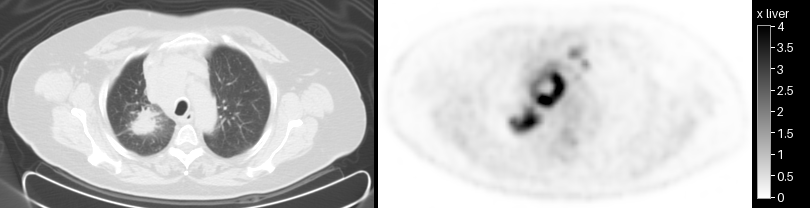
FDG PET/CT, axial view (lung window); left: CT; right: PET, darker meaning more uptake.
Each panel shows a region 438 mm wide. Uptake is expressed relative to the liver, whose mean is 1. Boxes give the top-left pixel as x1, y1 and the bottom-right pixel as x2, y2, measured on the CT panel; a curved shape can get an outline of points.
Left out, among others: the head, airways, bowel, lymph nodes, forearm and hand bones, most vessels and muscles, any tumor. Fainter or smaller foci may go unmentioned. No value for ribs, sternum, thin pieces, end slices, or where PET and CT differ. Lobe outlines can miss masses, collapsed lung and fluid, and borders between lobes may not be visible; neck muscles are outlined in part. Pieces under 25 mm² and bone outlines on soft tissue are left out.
Chest.
[{"structure": "lower lobe of the left lung", "location": "x1=210 y1=148 x2=244 y2=157"}, {"structure": "upper lobe of the left lung", "location": "x1=204 y1=44 x2=269 y2=150", "uptake": "about 0.2 x liver"}, {"structure": "upper lobe of the right lung", "location": "x1=107 y1=54 x2=175 y2=156", "uptake": "about 0.3 x liver"}, {"structure": "aorta", "location": "x1=191 y1=85 x2=214 y2=129", "uptake": "about 0.7 x liver"}, {"structure": "left paraspinal muscles", "location": "x1=191 y1=159 x2=214 y2=175", "uptake": "about 0.3 x liver"}, {"structure": "right paraspinal muscles", "location": "x1=155 y1=159 x2=182 y2=175", "uptake": "about 0.4 x liver"}, {"structure": "left scapula", "location": "outline 297,119 301,123 290,129 285,141 273,155 274,168 271,171 260,168 249,174 248,168 256,167 265,161 283,141 288,123"}, {"structure": "right scapula", "location": "outline 74,107 84,111 88,132 97,145 111,159 120,161 118,171 110,161 103,159 93,164 89,160 92,144 81,120 72,113"}, {"structure": "sternum", "location": "x1=168 y1=33 x2=206 y2=48"}, {"structure": "vertebra", "location": "x1=176 y1=125 x2=197 y2=144 and x1=171 y1=149 x2=202 y2=167", "uptake": "about 1.1 x liver"}, {"structure": "right ribs", "location": "x1=99 y1=83 x2=106 y2=116 and x1=108 y1=136 x2=131 y2=158"}, {"structure": "left ribs", "location": "x1=267 y1=76 x2=275 y2=107 and x1=249 y1=130 x2=269 y2=156"}]
An area of increased uptake lies in the chest, right of the midline, next to the upper lobe of the right lung, covering x1=131 y1=63 x2=189 y2=133; peak above the display maximum of 4 x liver. Focal uptake in the chest, near the midline, at x1=191 y1=49 x2=201 y2=57: up to 2.0 x liver.